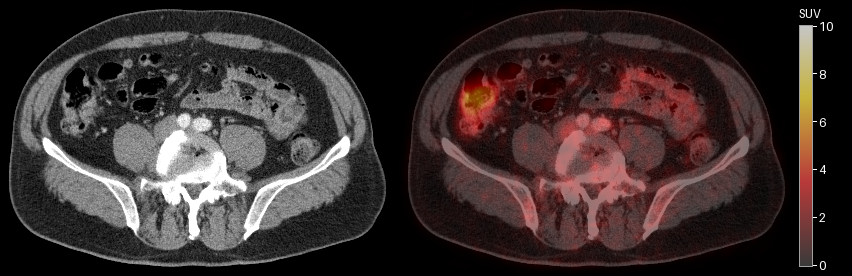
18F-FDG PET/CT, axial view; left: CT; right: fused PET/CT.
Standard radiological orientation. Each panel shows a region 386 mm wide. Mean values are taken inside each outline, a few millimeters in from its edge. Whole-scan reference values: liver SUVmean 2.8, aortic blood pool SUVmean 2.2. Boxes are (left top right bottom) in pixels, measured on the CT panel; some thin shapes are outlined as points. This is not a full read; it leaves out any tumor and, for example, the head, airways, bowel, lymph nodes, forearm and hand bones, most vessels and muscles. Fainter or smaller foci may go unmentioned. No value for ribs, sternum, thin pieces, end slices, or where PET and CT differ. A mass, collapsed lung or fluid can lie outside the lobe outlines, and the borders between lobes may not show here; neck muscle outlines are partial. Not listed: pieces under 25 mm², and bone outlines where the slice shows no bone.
The slice passes through the pelvis.
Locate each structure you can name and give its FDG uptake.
Left common iliac artery at (193 118 212 131). Right common iliac artery at (178 113 191 126). The left deep back muscles are at (201 206 240 248), SUVmean about 0.9. The right deep back muscles are at (142 201 186 246), SUVmean about 0.9. Left gluteus medius (264 159 348 226): SUVmean about 0.6. Right gluteus medius, (44 159 121 222), SUVmean about 0.7. Left psoas, (221 126 263 168), SUVmean about 1.0. Right psoas, (115 124 155 168), SUVmean about 0.9. The right iliacus is at (95 170 111 174). Left ilium, outline 344,135 349,138 348,152 323,171 282,188 264,210 258,228 244,239 245,218 258,190 278,179 295,178 308,172 322,162, SUVmean about 1.5. Right ilium outline 44,136 82,169 128,187 137,209 137,234 127,225 116,196 103,183 48,154 42,145: SUVmean about 1.5. The vertebrae (parts of two levels) are at (156 130 183 172) and outline 216,150 224,156 224,169 229,177 241,181 244,189 232,195 209,195 199,203 195,212 198,232 192,239 190,206 182,193 173,195 169,202 158,189 142,189 142,179 153,183 175,181 179,175 196,167 208,166 and (173 195 180 203), SUVmean about 1.9.
There is also increased uptake at (63 87 94 114) (peak SUV 6.0 in this picture), outside the named organs.